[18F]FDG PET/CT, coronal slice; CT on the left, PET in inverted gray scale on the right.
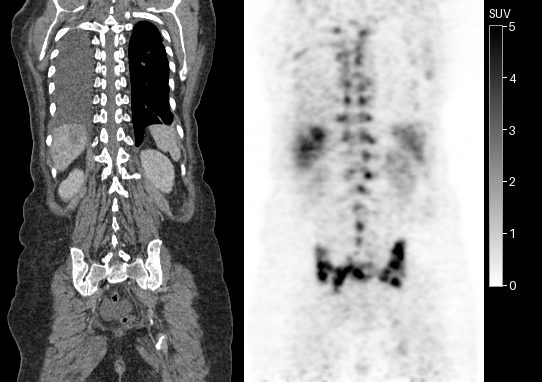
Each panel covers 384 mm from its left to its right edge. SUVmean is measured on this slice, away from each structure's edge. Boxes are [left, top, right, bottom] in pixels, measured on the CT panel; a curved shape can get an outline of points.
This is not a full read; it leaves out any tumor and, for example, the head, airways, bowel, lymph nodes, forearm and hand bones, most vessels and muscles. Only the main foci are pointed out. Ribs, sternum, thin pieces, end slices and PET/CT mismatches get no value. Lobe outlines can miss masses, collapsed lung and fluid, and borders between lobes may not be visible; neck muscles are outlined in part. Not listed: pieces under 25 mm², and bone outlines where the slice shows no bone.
The plane lies in the back part of the trunk.
Structures:
Left kidney: [139, 148, 173, 192]; SUVmean about 1.7
Right kidney: [57, 168, 83, 200]; SUVmean about 1.5
Liver: [51, 125, 85, 171]; SUVmean about 3.0
Left lower lobe: [129, 33, 173, 145]; SUVmean about 0.5
Left upper lobe: [132, 21, 161, 42]
Spleen: [149, 125, 180, 160]; SUVmean about 2.6
Left deep back muscles: [119, 181, 156, 244] and [115, 0, 131, 20]; SUVmean about 0.7
Right deep back muscles: [72, 179, 110, 256] and [91, 0, 109, 22]; SUVmean about 0.8
Left gluteus maximus: [141, 264, 204, 381]; SUVmean about 0.6
Right gluteus maximus: [43, 266, 103, 381]; SUVmean about 0.6
Left gluteus medius: [161, 247, 174, 279]; SUVmean about 0.6
Right gluteus medius: [66, 258, 70, 268]
Left ilium: [146, 239, 162, 289]; SUVmean about 4.3
Left ischium: [156, 335, 162, 349]
Right ilium: [70, 247, 87, 295]; SUVmean about 3.8
Sacrum: [86, 252, 146, 294] and [119, 250, 129, 260]; SUVmean about 3.8
Left scapula: outline 174,0 180,0 174,9 174,13 180,24 185,55 183,79 180,77 180,70 183,66 184,53 175,17 167,10 157,12 156,10 147,10 147,8 152,7 156,10 168,8
Right scapula: outline 53,0 56,0 62,9 69,11 61,10 57,14 56,19 48,33 42,57 40,57 44,40 56,15 56,8 and [71, 5, 83, 12]
Vertebrae (parts of 15 levels): [109, 7, 112, 13] and [125, 12, 129, 18] and [104, 16, 116, 23] and [93, 22, 107, 33] and [111, 25, 123, 32] and [100, 34, 104, 45] and [114, 35, 117, 45] and [101, 51, 104, 60] and [114, 51, 118, 62] and [101, 66, 104, 73] and [114, 66, 118, 75] and [101, 79, 104, 88] and [115, 80, 120, 88] and [101, 93, 106, 103] and [115, 94, 120, 103] and [99, 109, 106, 122] and [115, 109, 121, 122] and [100, 128, 106, 141] and [117, 128, 123, 139] and [95, 148, 110, 174] and [117, 148, 128, 163] and [119, 168, 120, 172] and [101, 168, 106, 178] and [121, 168, 139, 178] and [108, 177, 123, 193] and [124, 191, 128, 197] and [112, 198, 117, 210] and [112, 217, 118, 230] and [111, 235, 116, 245]; SUVmean about 2.5
Right ribs: [81, 21, 92, 29] and [55, 28, 65, 40] and [92, 36, 98, 44] and [95, 48, 100, 60] and [51, 50, 57, 57] and [96, 61, 100, 72] and [48, 66, 53, 76] and [94, 77, 100, 87] and [49, 83, 53, 93] and [93, 95, 98, 103] and [49, 103, 54, 115] and [93, 114, 98, 122] and [46, 135, 50, 145] and [93, 138, 97, 145] and [51, 168, 54, 177]
Left ribs: [133, 12, 161, 22] and [124, 23, 131, 29] and [162, 30, 170, 40] and [119, 34, 124, 45] and [119, 46, 123, 60] and [166, 47, 171, 55] and [119, 61, 123, 72] and [169, 62, 174, 70] and [121, 76, 125, 86] and [169, 79, 173, 89] and [122, 95, 128, 103] and [169, 99, 174, 109] and [123, 114, 129, 120] and [177, 126, 182, 137] and [124, 136, 132, 143] and [182, 164, 185, 173]